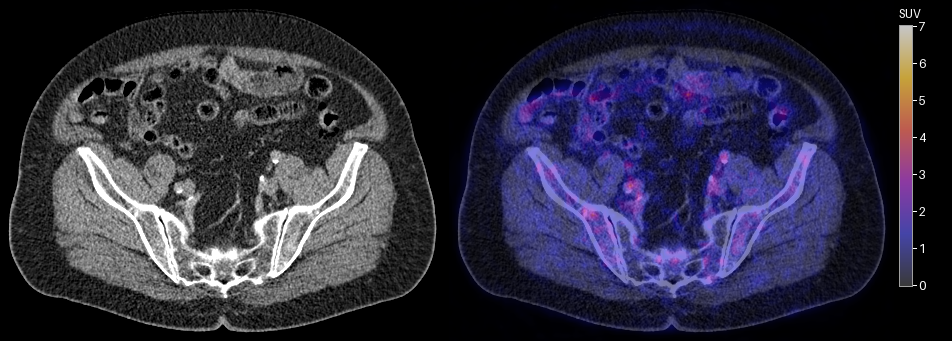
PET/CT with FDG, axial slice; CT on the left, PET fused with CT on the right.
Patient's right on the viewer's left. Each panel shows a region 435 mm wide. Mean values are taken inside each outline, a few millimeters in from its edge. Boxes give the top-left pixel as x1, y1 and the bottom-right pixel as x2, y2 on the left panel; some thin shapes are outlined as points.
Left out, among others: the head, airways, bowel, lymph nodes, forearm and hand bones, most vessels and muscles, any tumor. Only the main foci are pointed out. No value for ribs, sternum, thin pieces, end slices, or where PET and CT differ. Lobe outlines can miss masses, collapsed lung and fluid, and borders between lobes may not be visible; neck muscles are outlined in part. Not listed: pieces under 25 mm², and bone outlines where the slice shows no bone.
Pelvis.
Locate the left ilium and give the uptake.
Outline 355,143 365,144 366,151 357,164 351,194 312,224 297,256 282,273 273,276 276,251 286,222 284,212 293,206 314,203 325,195 352,157; SUVmean 1.6.
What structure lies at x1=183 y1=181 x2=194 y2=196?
Right iliac vein.
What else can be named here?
Right iliac artery: x1=173 y1=183 x2=183 y2=193
Left iliac artery: x1=270 y1=150 x2=280 y2=162
Right gluteus maximus: x1=61 y1=235 x2=183 y2=300; SUVmean 0.8
Left gluteus medius: outline 380,164 388,172 391,184 391,203 385,226 374,233 355,234 312,248 309,243 318,230 366,200 376,166; SUVmean 0.9
Right deep back muscles: x1=201 y1=286 x2=214 y2=291
Right ilium: outline 79,147 88,147 130,197 152,204 162,212 158,219 171,252 171,270 166,273 153,260 132,218 95,188; SUVmean 1.8
Left gluteus maximus: x1=269 y1=240 x2=379 y2=300; SUVmean 0.8
Sacrum: x1=163 y1=212 x2=285 y2=297; SUVmean 1.2
Left deep back muscles: x1=239 y1=286 x2=251 y2=294
Right iliopsoas: x1=96 y1=147 x2=174 y2=202; SUVmean 1.0
Left gluteus minimus: outline 364,155 372,157 375,168 362,199 345,213 324,219 324,215 352,194 356,170; SUVmean 1.1
Right gluteus medius: x1=53 y1=169 x2=138 y2=245; SUVmean 0.9
Left iliac vein: x1=264 y1=178 x2=277 y2=194
Left iliopsoas: x1=273 y1=143 x2=352 y2=203; SUVmean 1.2
Right gluteus minimus: outline 73,158 80,160 91,185 120,210 128,222 98,208 82,196 73,180 70,163; SUVmean 0.9